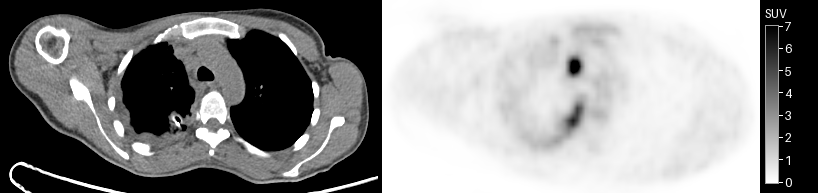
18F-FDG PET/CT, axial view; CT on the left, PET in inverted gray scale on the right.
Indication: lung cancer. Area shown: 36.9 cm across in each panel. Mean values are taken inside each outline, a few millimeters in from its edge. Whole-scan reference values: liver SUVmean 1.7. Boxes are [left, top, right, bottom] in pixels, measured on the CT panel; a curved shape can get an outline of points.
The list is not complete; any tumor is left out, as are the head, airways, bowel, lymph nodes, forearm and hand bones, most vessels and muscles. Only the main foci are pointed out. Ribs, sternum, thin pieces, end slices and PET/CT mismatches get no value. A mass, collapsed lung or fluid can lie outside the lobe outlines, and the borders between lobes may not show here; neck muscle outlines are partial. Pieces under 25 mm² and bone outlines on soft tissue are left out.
The slice passes through the chest.
Structures:
Left lower lobe: [230, 106, 301, 150]; SUVmean about 0.4, well below the liver
Right lower lobe: [131, 124, 147, 134]
Left upper lobe: [230, 31, 312, 131]; SUVmean about 0.3, well below the liver
Right upper lobe: [122, 43, 194, 134]; SUVmean about 0.9, below the liver
Aorta: [201, 41, 244, 103]; SUVmean about 1.1, below the liver
Left deep back muscles: [218, 141, 244, 160]; SUVmean about 0.4
Right deep back muscles: [179, 140, 207, 159]; SUVmean about 0.7
Right humerus: [35, 25, 69, 64]; SUVmean about 0.4
Left scapula: outline 336,116 342,117 343,123 330,132 321,150 304,161 299,166 296,175 285,174 320,148 327,137 331,120
Right scapula: outline 73,74 87,89 105,134 127,154 127,158 116,151 102,133 92,111 75,96 70,83; SUVmean about 0.7
Sternum: [181, 17, 238, 38]
Vertebrae (parts of two levels): [206, 93, 219, 98] and [200, 97, 225, 122] and [196, 129, 228, 147]; SUVmean about 1.7
Right ribs: [155, 31, 167, 42] and [118, 51, 130, 73] and [108, 98, 114, 110] and [115, 121, 123, 136] and [133, 143, 152, 154]
Left ribs: [279, 34, 295, 54] and [312, 83, 318, 96] and [312, 111, 318, 125] and [294, 135, 308, 150] and [237, 138, 265, 155]
There is a focus of increased uptake in the chest, right of the midline, next to the right upper lobe and the aorta (peak over SUV 7, where the scale ends), at [184, 55, 201, 77]. There is a focus of increased uptake in the chest, right of the midline, next to the right upper lobe and the spine (peak SUV 6.2 in this picture), at [180, 100, 201, 135].